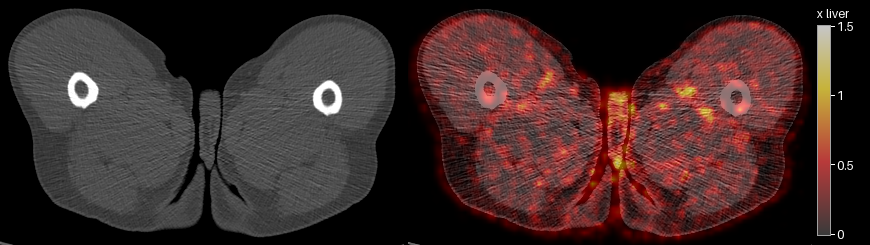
[18F]FDG PET/CT, transverse slice (bone window); left: CT; right: fused PET/CT.
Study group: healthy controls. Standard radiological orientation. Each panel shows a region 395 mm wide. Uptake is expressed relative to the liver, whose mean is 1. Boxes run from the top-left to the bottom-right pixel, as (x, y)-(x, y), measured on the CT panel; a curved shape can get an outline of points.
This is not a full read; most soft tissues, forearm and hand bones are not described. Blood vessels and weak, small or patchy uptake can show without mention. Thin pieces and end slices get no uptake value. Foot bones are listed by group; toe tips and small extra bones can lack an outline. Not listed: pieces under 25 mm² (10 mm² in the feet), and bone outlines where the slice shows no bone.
The slice passes through the thighs.
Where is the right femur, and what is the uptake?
At (66, 71)-(99, 109); mean uptake 0.3 times the liver's.
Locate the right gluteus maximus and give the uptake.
At (72, 151)-(134, 207); mean uptake 0.2 times the liver's.
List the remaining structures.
Left femur: (311, 79)-(342, 116); mean uptake 0.2 times the liver's
Left gluteus maximus: (283, 142)-(345, 209); mean uptake 0.2 times the liver's